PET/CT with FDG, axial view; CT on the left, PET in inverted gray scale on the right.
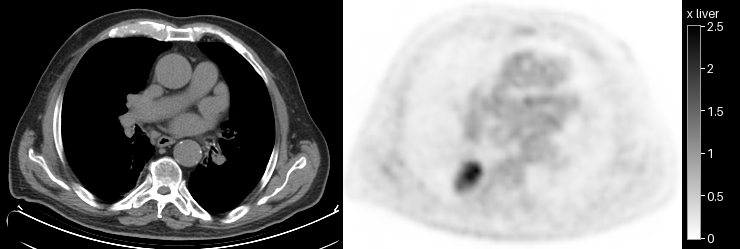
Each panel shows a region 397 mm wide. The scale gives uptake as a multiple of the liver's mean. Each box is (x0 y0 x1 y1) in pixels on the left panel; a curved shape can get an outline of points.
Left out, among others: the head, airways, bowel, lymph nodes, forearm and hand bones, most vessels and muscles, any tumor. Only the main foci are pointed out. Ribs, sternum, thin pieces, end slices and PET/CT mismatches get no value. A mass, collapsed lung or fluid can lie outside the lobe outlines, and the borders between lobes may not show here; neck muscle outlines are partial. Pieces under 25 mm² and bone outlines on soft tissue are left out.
The slice passes through the chest.
Lower lobe of the left lung (189 159 256 212): about 0.2 x liver. The lower lobe of the right lung is at (61 126 125 199) and (131 137 154 165), about 0.3 x liver. The middle lobe of the right lung is at (63 86 126 129), about 0.2 x liver. Upper lobe of the left lung, (200 43 274 179), about 0.2 x liver. Upper lobe of the right lung, (64 38 170 98) and (61 112 76 131), about 0.2 x liver. The left atrium is at (176 116 194 127). Aorta, (155 53 191 88) and (173 140 201 166), about 0.8 x liver. The pulmonary artery is at outline 205,62 213,65 217,73 215,82 205,93 159,119 136,118 136,113 144,106 185,90 196,66 and (218 157 223 162), about 0.7 x liver. The left paraspinal muscles are at (164 205 191 224), about 0.3 x liver. The right paraspinal muscles are at (130 202 155 218), about 0.5 x liver. Left scapula: outline 302,157 305,160 304,165 294,168 289,173 286,183 277,192 264,202 257,204 262,198 272,194 283,184 290,168. Right scapula: outline 30,150 32,150 35,155 42,157 53,176 69,189 53,180 44,167 30,157. The sternum is at (165 26 192 40). The vertebrae (parts of two levels) are at (133 158 189 213) and (158 202 164 216), about 0.8 x liver. Right ribs: (54 101 62 161) and outline 147,177 149,184 135,197 128,208 115,208 117,203 139,187 and (77 187 96 206). Left ribs: (242 53 267 83) and outline 274,150 277,153 274,167 265,185 261,189 261,179 and outline 183,181 191,197 208,215 207,218 192,214 180,192 and (223 207 246 222).
There is a focus of increased uptake in the right lung field (peak above the display maximum of 2.5 x liver), at (115 163 138 188).